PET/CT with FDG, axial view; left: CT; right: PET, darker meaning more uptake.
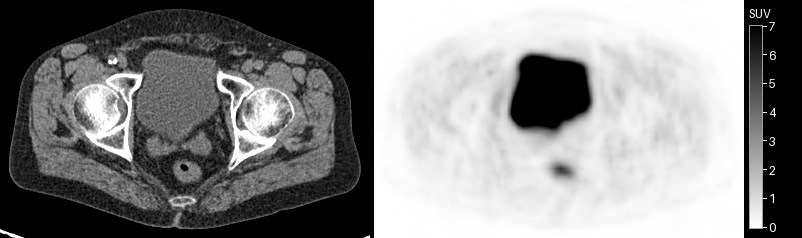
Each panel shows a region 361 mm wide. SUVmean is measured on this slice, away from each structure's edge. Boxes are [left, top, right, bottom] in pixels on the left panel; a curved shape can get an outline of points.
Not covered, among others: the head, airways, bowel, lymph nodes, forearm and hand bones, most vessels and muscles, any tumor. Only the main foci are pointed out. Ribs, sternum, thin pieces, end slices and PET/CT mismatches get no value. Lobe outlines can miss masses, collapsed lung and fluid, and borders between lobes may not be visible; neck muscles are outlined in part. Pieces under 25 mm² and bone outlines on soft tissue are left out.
Pelvic level.
| Structure | Location | Uptake |
|---|---|---|
| urinary bladder | [138, 50, 218, 136] | peak above SUV 7, the top of the scale |
| left femoral artery | [254, 59, 262, 69] | - |
| right external iliac or femoral artery | [108, 55, 116, 63] | - |
| left femoral vein | [242, 61, 253, 72] | - |
| right external iliac or femoral vein | [117, 55, 127, 68] | - |
| left gluteus maximus | outline 325,146 332,152 332,163 318,177 259,192 227,208 210,209 205,205 205,199 214,190 242,173 298,158 | SUVmean 0.6 |
| right gluteus maximus | outline 39,144 69,150 118,170 153,193 155,208 140,208 78,178 43,171 37,162 | SUVmean 0.6 |
| left gluteus medius | [299, 116, 324, 149] | SUVmean 0.8 |
| right gluteus medius | [30, 87, 62, 143] | SUVmean 0.8 |
| left gluteus minimus | [299, 110, 307, 126] | - |
| right gluteus minimus | outline 56,102 58,102 62,112 78,129 79,135 74,135 68,131 54,114 54,104 | - |
| left iliopsoas | [262, 62, 292, 86] | SUVmean 1.1 |
| right iliopsoas | [74, 55, 105, 75] | SUVmean 1.1 |
| left hip bone around the acetabulum | outline 219,70 249,82 253,92 241,99 236,114 240,119 242,116 242,123 254,132 275,139 272,145 248,155 233,168 230,168 234,152 231,99 217,86 216,73 | SUVmean 0.9 |
| right hip bone around the acetabulum | [86, 73, 142, 160] | SUVmean 1.1 |
| coccyx or lowest sacrum | [174, 196, 193, 206] | - |
| left femur | [242, 87, 294, 139] | SUVmean 0.6 |
| right femur | [75, 83, 120, 133] | SUVmean 0.6 |
There is also increased uptake at [181, 166, 195, 174] (peak SUV 5.6 in this picture), outside the named organs.